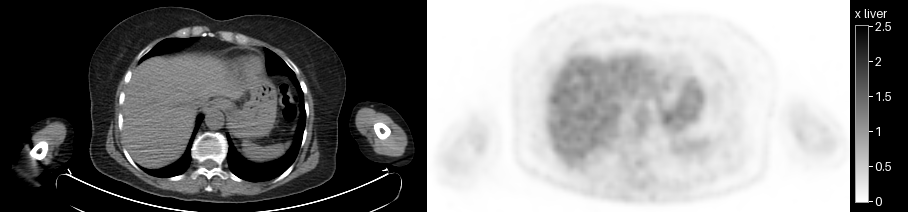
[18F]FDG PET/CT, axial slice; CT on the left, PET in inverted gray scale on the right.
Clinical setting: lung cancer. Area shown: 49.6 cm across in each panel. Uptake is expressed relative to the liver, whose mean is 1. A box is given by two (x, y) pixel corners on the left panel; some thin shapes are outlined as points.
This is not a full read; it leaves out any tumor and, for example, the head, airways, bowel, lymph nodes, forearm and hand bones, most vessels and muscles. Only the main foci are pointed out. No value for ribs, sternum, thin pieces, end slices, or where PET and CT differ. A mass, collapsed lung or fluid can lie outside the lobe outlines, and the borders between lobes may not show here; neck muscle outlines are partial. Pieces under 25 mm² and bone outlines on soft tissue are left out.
Level of the lung bases and upper abdomen.
Liver, (123, 56)-(241, 167), mean uptake on this slice 1.0 times the whole liver's mean. Left lower lobe outline (293, 74) (303, 94) (305, 113) (303, 134) (294, 160) (284, 171) (268, 180) (251, 181) (238, 177) (228, 164) (228, 136) (237, 153) (251, 163) (267, 163) (280, 159) (291, 148) (301, 114) (300, 94) (289, 75): mean uptake 0.2 times the liver's. Right lower lobe at outline (199, 117) (202, 118) (191, 141) (189, 164) (184, 171) (173, 176) (154, 176) (146, 172) (144, 169) (167, 167) (185, 154). Right middle lobe: outline (167, 39) (193, 39) (180, 48) (164, 50) (141, 59) (159, 42). Left upper lobe at (264, 49)-(294, 75). Spleen, (242, 141)-(282, 159), mean uptake 0.6 times the liver's. The stomach is at (228, 78)-(276, 136), mean uptake 0.9 times the liver's. Myocardium: (245, 57)-(262, 77). Right ventricle at (233, 59)-(247, 69). Aorta, (205, 108)-(223, 128), mean uptake 0.9 times the liver's. The inferior vena cava is at (194, 100)-(203, 107). The left deep back muscles are at (212, 178)-(253, 194), mean uptake 0.4 times the liver's. Right deep back muscles (172, 178)-(205, 191): mean uptake 0.4 times the liver's. Left humerus at (374, 123)-(389, 138). Right humerus (31, 141)-(47, 158): mean uptake 0.2 times the liver's. The vertebrae (parts of two levels) are at (193, 133)-(223, 149) and (193, 150)-(225, 163) and (191, 167)-(227, 178). Right ribs: (138, 47)-(149, 58) and (125, 71)-(130, 82) and (120, 93)-(123, 103) and (119, 115)-(121, 128) and (124, 150)-(136, 168) and (170, 176)-(182, 179). Left ribs: (286, 60)-(297, 72) and (300, 82)-(306, 93) and (305, 103)-(308, 115) and (302, 130)-(306, 144) and (276, 167)-(292, 181) and (228, 173)-(240, 181).